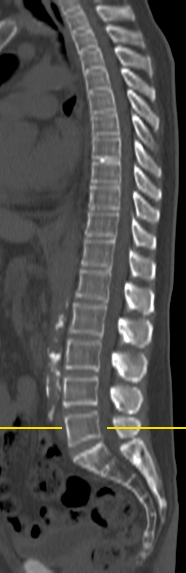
The yellow line on this side view shows where the following axial slice lies.
The slice is at L5.
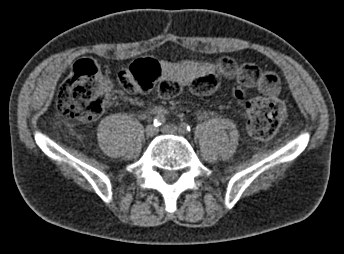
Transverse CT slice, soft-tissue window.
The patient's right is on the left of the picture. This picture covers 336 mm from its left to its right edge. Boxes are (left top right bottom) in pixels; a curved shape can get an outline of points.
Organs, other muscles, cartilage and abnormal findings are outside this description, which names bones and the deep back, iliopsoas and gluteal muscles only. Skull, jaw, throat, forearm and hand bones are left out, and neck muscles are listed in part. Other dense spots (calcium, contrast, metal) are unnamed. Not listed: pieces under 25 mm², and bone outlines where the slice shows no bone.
On this slice:
L5 vertebra: (127 136 209 212)
Left ilium: outline 301,132 308,132 308,142 299,155 261,171 243,189 232,207 226,207 227,185 236,172 271,156
Right ilium: outline 35,131 45,134 76,159 103,172 111,183 111,201 104,201 77,168 47,155 36,142
Left deep back muscles: (179 191 220 224)
Right deep back muscles: (116 186 163 224)
Left gluteus medius: (246 166 288 195)
Right gluteus medius: (55 163 91 190)
Left psoas: (195 119 235 159)
Left iliopsoas: (236 162 245 167)
Right psoas: (98 114 143 156)
Right iliacus: (73 151 102 167)